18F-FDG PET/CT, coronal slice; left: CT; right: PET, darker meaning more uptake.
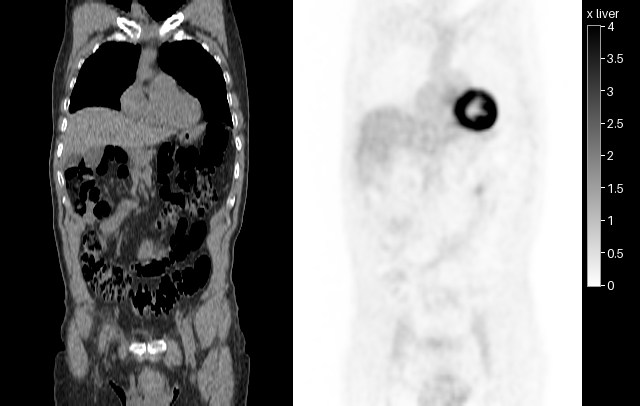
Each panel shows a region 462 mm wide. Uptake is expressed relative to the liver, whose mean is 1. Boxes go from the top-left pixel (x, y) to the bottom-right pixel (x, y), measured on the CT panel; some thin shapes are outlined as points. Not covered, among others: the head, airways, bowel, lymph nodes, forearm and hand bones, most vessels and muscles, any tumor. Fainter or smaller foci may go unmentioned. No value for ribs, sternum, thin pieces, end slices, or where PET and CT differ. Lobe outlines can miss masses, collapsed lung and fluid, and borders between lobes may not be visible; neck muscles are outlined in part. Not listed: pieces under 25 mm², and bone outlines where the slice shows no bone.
The plane lies in the front part of the trunk.
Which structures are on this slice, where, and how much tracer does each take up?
| Structure | Location | Uptake |
|---|---|---|
| gallbladder | (86, 147) to (99, 168) and (66, 153) to (80, 165) | mean uptake 0.9 times the liver's |
| liver | (62, 106) to (172, 165) | mean uptake on this slice 0.9 times the whole liver's mean |
| left lower lobe | (228, 122) to (232, 124) | - |
| right middle lobe | (69, 84) to (127, 111) | mean uptake 0.2 times the liver's |
| left upper lobe | (159, 41) to (231, 121) | mean uptake 0.2 times the liver's |
| right upper lobe | (73, 41) to (139, 90) | mean uptake 0.2 times the liver's |
| pancreas | (132, 150) to (155, 168) | mean uptake 0.6 times the liver's |
| stomach | (179, 131) to (198, 143) and (121, 147) to (136, 155) | mean uptake 0.7 times the liver's |
| myocardium | (159, 91) to (202, 127) | above 4 times the liver's mean, the top of the scale |
| right atrium | (120, 81) to (144, 118) | mean uptake 0.8 times the liver's |
| left ventricle | (170, 97) to (196, 124) | mean uptake 2.3 times the liver's |
| right ventricle | (135, 81) to (176, 127) | mean uptake 0.9 times the liver's |
| aorta | (137, 47) to (156, 80) | - |
| left external iliac or femoral artery | (183, 319) to (194, 352) | - |
| right external iliac or femoral artery | (99, 325) to (107, 352) | - |
| left femoral vein | (180, 328) to (189, 352) | - |
| pulmonary artery | (155, 72) to (173, 83) | - |
| left iliopsoas | (195, 297) to (223, 346) | mean uptake 0.2 times the liver's |
| right iliopsoas | (78, 315) to (90, 336) | - |
| left pubic bone near the pubic tubercle | (148, 340) to (165, 352) | - |
| right pubic bone near the pubic tubercle | (130, 344) to (145, 355) | - |
| left clavicle | (160, 12) to (183, 36) | mean uptake 0.3 times the liver's |
| right clavicle | (117, 19) to (139, 36) | mean uptake 0.3 times the liver's |
| right ribs | (108, 34) to (120, 40) and (94, 44) to (98, 52) and (78, 59) to (82, 68) and (70, 78) to (75, 86) and (64, 100) to (69, 108) and (61, 119) to (66, 130) and (58, 144) to (61, 155) and (58, 172) to (63, 183) | - |
| left ribs | (176, 31) to (189, 40) and (203, 44) to (207, 49) and (214, 56) to (219, 61) and (224, 72) to (229, 83) and (227, 94) to (231, 105) and (232, 116) to (237, 127) and (236, 137) to (240, 149) and (235, 162) to (238, 177) | - |